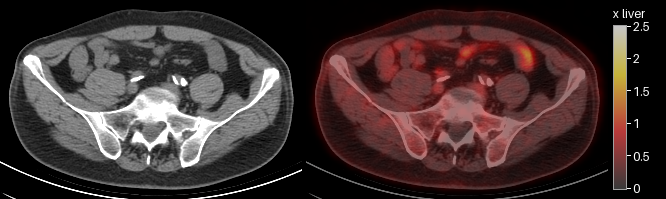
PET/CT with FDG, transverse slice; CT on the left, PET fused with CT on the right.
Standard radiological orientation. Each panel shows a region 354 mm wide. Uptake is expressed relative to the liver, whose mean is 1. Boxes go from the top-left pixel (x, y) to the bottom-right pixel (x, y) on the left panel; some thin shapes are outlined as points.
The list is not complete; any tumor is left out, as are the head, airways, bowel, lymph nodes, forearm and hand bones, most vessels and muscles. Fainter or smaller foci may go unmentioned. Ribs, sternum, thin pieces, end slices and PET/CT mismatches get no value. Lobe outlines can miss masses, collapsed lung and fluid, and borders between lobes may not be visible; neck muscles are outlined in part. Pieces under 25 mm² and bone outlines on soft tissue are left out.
The slice passes through the pelvis.
[{"structure": "left iliac artery", "location": "(172, 75) to (186, 85)"}, {"structure": "right iliac artery", "location": "(131, 71) to (143, 80)"}, {"structure": "left iliac vein", "location": "(163, 82) to (179, 96)"}, {"structure": "right iliac vein", "location": "(127, 82) to (137, 93)"}, {"structure": "left deep back muscles", "location": "(153, 149) to (176, 170)", "uptake": "mean uptake 0.2 times the liver's"}, {"structure": "right deep back muscles", "location": "(120, 146) to (144, 169)", "uptake": "mean uptake 0.3 times the liver's"}, {"structure": "left gluteus maximus", "location": "(209, 152) to (225, 159)"}, {"structure": "right gluteus maximus", "location": "outline (52, 132) (88, 146) (97, 154) (98, 159) (91, 159) (60, 144) (51, 136)", "uptake": "mean uptake 0.3 times the liver's"}, {"structure": "left gluteus medius", "location": "outline (273, 89) (278, 92) (278, 104) (273, 117) (265, 126) (220, 150) (206, 150) (209, 139) (217, 131) (254, 108)", "uptake": "mean uptake 0.3 times the liver's"}, {"structure": "right gluteus medius", "location": "outline (26, 76) (34, 79) (82, 121) (91, 130) (93, 141) (85, 142) (39, 115) (27, 98) (24, 85)", "uptake": "mean uptake 0.4 times the liver's"}, {"structure": "left psoas", "location": "(189, 75) to (221, 106)", "uptake": "mean uptake 0.3 times the liver's"}, {"structure": "left iliacus", "location": "outline (256, 79) (260, 82) (259, 88) (248, 102) (221, 117) (209, 116) (231, 96) (245, 97)", "uptake": "mean uptake 0.3 times the liver's"}, {"structure": "right iliopsoas", "location": "(53, 70) to (125, 110)", "uptake": "mean uptake 0.4 times the liver's"}, {"structure": "left ilium", "location": "outline (270, 68) (278, 73) (271, 87) (251, 106) (212, 130) (201, 147) (197, 161) (182, 166) (181, 146) (198, 130) (201, 119) (222, 121) (249, 104) (257, 96) (264, 73)", "uptake": "mean uptake 0.4 times the liver's"}, {"structure": "right ilium", "location": "outline (30, 55) (39, 60) (45, 79) (69, 102) (82, 110) (99, 113) (103, 126) (118, 140) (120, 152) (116, 158) (110, 158) (100, 150) (86, 119) (49, 89) (25, 64) (24, 60)", "uptake": "mean uptake 0.5 times the liver's"}, {"structure": "sacrum", "location": "(100, 95) to (199, 150)", "uptake": "mean uptake 0.5 times the liver's"}]